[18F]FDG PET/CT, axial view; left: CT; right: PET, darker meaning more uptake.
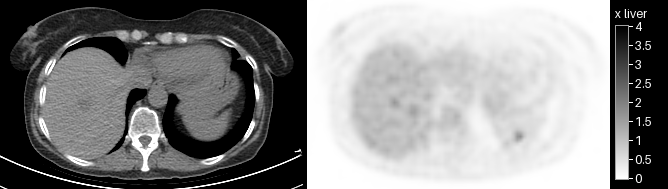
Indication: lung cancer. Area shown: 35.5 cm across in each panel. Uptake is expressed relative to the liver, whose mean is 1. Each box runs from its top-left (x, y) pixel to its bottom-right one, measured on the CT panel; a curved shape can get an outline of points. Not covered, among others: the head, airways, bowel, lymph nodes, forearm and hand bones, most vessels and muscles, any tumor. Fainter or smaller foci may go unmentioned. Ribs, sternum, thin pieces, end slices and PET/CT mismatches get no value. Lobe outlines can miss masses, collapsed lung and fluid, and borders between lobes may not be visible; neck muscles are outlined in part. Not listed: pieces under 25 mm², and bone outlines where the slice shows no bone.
Level of the lung bases and upper abdomen.
On this slice:
- Liver: (45, 48) to (134, 158); here 1.0 times the whole liver's mean
- Lower lobe of the left lung: outline (235, 60) (243, 60) (252, 68) (254, 102) (252, 117) (244, 134) (230, 148) (211, 157) (194, 157) (174, 148) (169, 143) (163, 126) (169, 96) (173, 107) (172, 127) (183, 137) (193, 140) (194, 148) (198, 151) (203, 151) (217, 142) (217, 149) (244, 116) (249, 92) (245, 78) (232, 68)
- Lower lobe of the right lung: (132, 89) to (142, 100) and (114, 137) to (124, 149)
- Middle lobe of the right lung: (68, 37) to (126, 57)
- Upper lobe of the left lung: (232, 49) to (238, 58)
- Spleen: (183, 112) to (229, 140); about 0.7 x liver
- Stomach with its contents: (181, 73) to (238, 120); about 0.5 x liver
- Heart muscle: (200, 51) to (225, 80)
- Right ventricle: (156, 46) to (211, 75); about 0.5 x liver
- Aorta: (148, 86) to (167, 107); about 0.7 x liver
- IVC: (128, 73) to (150, 88); about 0.8 x liver
- Left paraspinal muscles: (149, 151) to (192, 169); about 0.3 x liver
- Right paraspinal muscles: (104, 152) to (141, 168); about 0.4 x liver
- Vertebrae (parts of two levels): (129, 108) to (160, 146) and (138, 147) to (154, 170); about 0.9 x liver
- Right ribs: (65, 37) to (80, 47) and (45, 60) to (54, 74) and (40, 87) to (44, 103) and (39, 119) to (48, 138) and (67, 156) to (91, 165)
- Left ribs: (223, 39) to (236, 46) and (246, 56) to (256, 69) and (254, 84) to (258, 100) and (244, 121) to (254, 139) and (160, 134) to (164, 139) and (202, 155) to (223, 164)